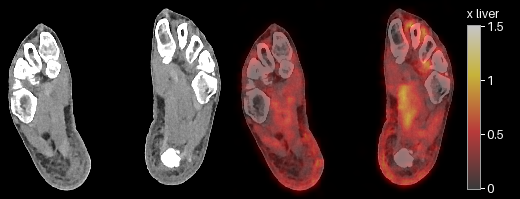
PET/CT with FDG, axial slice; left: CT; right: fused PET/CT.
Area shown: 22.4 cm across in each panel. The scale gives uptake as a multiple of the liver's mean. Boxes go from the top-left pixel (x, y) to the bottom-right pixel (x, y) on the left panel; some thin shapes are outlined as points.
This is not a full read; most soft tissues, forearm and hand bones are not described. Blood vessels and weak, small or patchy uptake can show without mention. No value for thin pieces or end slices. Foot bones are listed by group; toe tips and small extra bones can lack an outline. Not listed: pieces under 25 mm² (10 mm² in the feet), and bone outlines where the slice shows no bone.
Ankle or foot level.
On this slice:
- Left metatarsal bones: (155, 17) to (216, 80); mean uptake 0.2 times the liver's
- Right metatarsal bones: (14, 29) to (57, 90); mean uptake 0.2 times the liver's
- Left tarsal bones: (192, 72) to (216, 100) and (161, 147) to (182, 166); mean uptake 0.1 times the liver's
- Right tarsal bones: (11, 78) to (36, 120) and (46, 61) to (60, 77); mean uptake 0.1 times the liver's